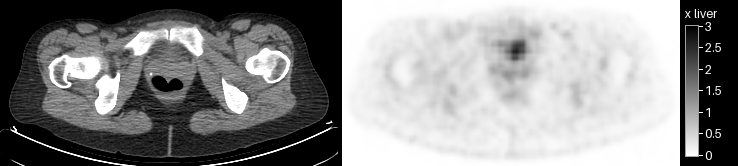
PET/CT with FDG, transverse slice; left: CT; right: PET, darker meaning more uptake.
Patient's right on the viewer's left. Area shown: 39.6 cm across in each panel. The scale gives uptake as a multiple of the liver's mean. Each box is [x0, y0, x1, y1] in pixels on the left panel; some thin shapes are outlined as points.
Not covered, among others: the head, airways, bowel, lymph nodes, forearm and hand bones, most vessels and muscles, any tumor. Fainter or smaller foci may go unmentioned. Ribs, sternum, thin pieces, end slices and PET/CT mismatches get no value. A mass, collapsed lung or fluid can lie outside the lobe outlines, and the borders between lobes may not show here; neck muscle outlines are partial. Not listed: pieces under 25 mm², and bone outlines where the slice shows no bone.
The slice passes through the pelvis.
Bladder: [161, 45, 180, 56]. The left femoral artery is at [224, 32, 228, 37]. Right femoral artery: [101, 31, 107, 37]. The right femoral vein is at [109, 33, 115, 38]. Left gluteus maximus, [192, 84, 292, 134], about 0.3 x liver. The right gluteus maximus is at [45, 89, 149, 133], about 0.3 x liver. Left iliopsoas muscle [235, 36, 256, 53]: about 0.2 x liver. The right iliopsoas muscle is at [81, 35, 101, 50], about 0.4 x liver. Left pubis: [170, 28, 202, 55]. Left ischium, [222, 80, 247, 113], about 0.7 x liver. Right ischium [95, 74, 119, 114]: about 0.7 x liver. Right pubis at [126, 29, 167, 55]. The left femur is at [245, 48, 289, 82], about 0.3 x liver. Right femur [49, 55, 100, 87]: about 0.3 x liver.